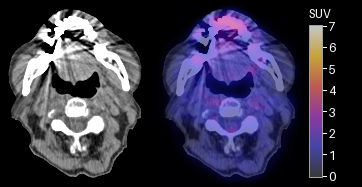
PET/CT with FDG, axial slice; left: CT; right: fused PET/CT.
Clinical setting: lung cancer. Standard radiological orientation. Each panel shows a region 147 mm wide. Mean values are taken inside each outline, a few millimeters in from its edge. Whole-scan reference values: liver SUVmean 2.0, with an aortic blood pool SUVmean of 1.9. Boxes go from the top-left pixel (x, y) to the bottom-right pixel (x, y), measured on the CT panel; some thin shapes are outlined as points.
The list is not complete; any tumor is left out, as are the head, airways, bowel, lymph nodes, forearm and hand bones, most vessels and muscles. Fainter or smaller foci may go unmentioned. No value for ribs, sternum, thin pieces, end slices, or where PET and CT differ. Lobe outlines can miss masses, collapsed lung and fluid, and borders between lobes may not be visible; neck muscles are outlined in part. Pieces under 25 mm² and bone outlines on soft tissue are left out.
Level of the upper cervical spine.
[{"structure": "cervical vertebrae (parts of two levels)", "location": "(66, 98) to (86, 115) and (89, 116) to (103, 132) and (52, 121) to (71, 134) and (83, 125) to (92, 134) and (70, 133) to (82, 152)", "uptake": "SUVmean 1.3"}]
Focal uptake at the level of the upper neck, over 4 cm in front of the spine, near the midline, at (59, 16) to (89, 30): peak SUV 3.4 in this picture.